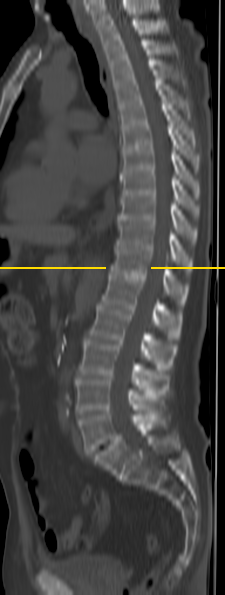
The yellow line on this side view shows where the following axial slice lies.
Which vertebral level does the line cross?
Level: T12.
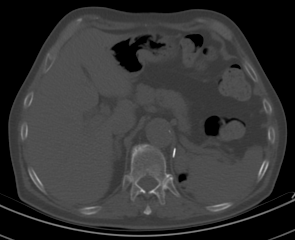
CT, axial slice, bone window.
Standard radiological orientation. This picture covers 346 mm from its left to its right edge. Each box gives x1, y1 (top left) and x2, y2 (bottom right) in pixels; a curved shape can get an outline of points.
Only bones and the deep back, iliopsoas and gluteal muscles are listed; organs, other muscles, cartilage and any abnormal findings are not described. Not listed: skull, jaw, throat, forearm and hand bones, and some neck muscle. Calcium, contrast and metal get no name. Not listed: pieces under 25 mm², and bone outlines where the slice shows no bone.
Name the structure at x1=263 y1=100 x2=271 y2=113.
Left 8th rib.
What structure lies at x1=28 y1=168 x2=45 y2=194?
Right 10th rib.
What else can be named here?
Part of T11: x1=144 y1=207 x2=150 y2=214
Left 7th rib: x1=245 y1=63 x2=257 y2=81
Right 8th rib: x1=24 y1=92 x2=32 y2=107
Right 12th rib: x1=123 y1=176 x2=131 y2=188
Left 11th rib: x1=206 y1=203 x2=231 y2=211
Left deep back muscles: x1=153 y1=197 x2=195 y2=217
Right 7th rib: x1=44 y1=54 x2=53 y2=72
Right 11th rib: x1=80 y1=207 x2=100 y2=214
Left 9th rib: x1=268 y1=128 x2=274 y2=143
Left 10th rib: x1=258 y1=161 x2=267 y2=180
T12 vertebra: x1=130 y1=145 x2=168 y2=204
Right 9th rib: x1=21 y1=123 x2=26 y2=140
Right deep back muscles: x1=105 y1=195 x2=143 y2=216
Left 12th rib: x1=165 y1=177 x2=178 y2=195